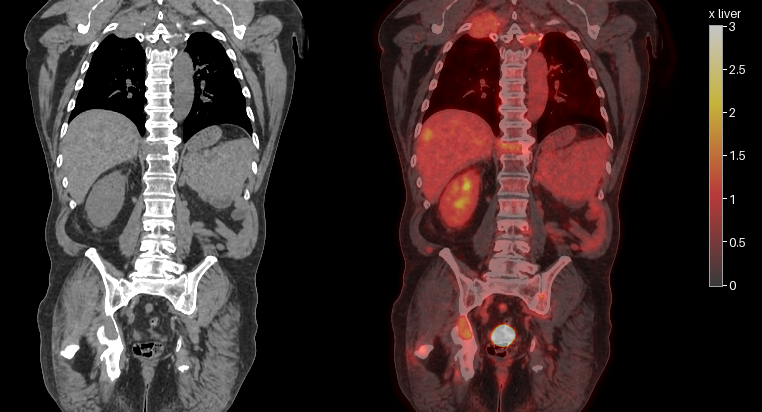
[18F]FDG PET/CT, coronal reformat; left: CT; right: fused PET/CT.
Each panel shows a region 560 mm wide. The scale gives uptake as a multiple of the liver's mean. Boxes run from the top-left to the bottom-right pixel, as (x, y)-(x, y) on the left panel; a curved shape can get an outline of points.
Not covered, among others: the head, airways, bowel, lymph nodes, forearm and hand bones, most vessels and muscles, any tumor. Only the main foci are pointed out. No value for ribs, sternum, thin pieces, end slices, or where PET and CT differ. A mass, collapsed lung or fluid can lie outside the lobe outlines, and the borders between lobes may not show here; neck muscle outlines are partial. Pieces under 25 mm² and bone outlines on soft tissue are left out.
The plane lies in the back part of the trunk.
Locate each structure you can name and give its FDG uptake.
Structures:
- Right adrenal: (129, 157)-(136, 166)
- Right kidney: (85, 172)-(124, 226); about 1.3 x liver
- Liver: (62, 111)-(138, 204); here 1.0 times the whole liver's mean
- Lower lobe of the left lung: (184, 38)-(251, 143); about 0.4 x liver
- Lower lobe of the right lung: (69, 51)-(145, 135); about 0.4 x liver
- Upper lobe of the left lung: outline (196, 34) (210, 35) (216, 43) (221, 45) (224, 53) (211, 42) (208, 42) (204, 37) (192, 37) (192, 35)
- Upper lobe of the right lung: (91, 35)-(142, 62); about 0.4 x liver
- Spleen: (183, 139)-(251, 198); about 0.8 x liver
- Stomach with its contents: (191, 128)-(221, 147); about 0.6 x liver
- Aorta: (173, 53)-(193, 121); about 0.9 x liver
- Left paraspinal muscles: (164, 3)-(183, 30); about 0.5 x liver
- Right paraspinal muscles: (139, 3)-(157, 30); about 0.5 x liver
- Left gluteus maximus: (179, 306)-(237, 411); about 0.2 x liver
- Right gluteus maximus: (57, 362)-(97, 411) and (57, 314)-(62, 326); about 0.2 x liver
- Left gluteus medius: (198, 265)-(229, 324); about 0.2 x liver
- Right gluteus medius: (63, 260)-(99, 339); about 0.2 x liver
- Left psoas muscle: (175, 195)-(189, 247); about 0.2 x liver
- Right psoas muscle: (120, 195)-(142, 254); about 0.2 x liver
- Right iliacus muscle: (108, 262)-(114, 270)
- Left iliac bone: outline (208, 255) (216, 258) (216, 260) (206, 268) (198, 279) (195, 287) (194, 310) (191, 314) (185, 314) (183, 311) (178, 310) (178, 305) (188, 289) (188, 274) (194, 271); about 0.7 x liver
- Left ischium: (178, 364)-(187, 371)
- Left pelvic bone: (177, 340)-(180, 351)
- Right pelvic bone: outline (90, 248) (95, 248) (108, 272) (115, 276) (116, 279) (118, 276) (117, 285) (124, 301) (124, 305) (120, 305) (112, 312) (112, 319) (117, 327) (122, 345) (118, 359) (119, 374) (114, 379) (111, 379) (108, 374) (106, 362) (101, 360) (102, 353) (108, 345) (101, 341) (98, 331) (104, 327) (108, 335) (112, 336) (115, 325) (106, 311) (107, 289) (103, 282) (102, 274) (86, 254); about 0.6 x liver
- Sacrum: (118, 274)-(187, 308); about 0.4 x liver
- Right femur: (61, 345)-(78, 358); about 0.9 x liver
- Left scapula: outline (213, 0) (222, 1) (226, 4) (233, 13) (235, 24) (244, 26) (245, 28) (241, 39) (238, 39) (234, 33) (232, 18) (228, 10) (224, 6) (219, 6) (220, 4); about 0.4 x liver
- Right scapula: outline (99, 0) (103, 0) (92, 10) (89, 15) (88, 30) (86, 33) (80, 33) (78, 28) (79, 23) (83, 23) (85, 25) (88, 22) (88, 13) (91, 7) (94, 6)
- Vertebrae (parts of 17 levels): (158, 0)-(162, 3) and (159, 12)-(162, 18) and (155, 23)-(167, 33) and (145, 34)-(158, 42) and (163, 34)-(178, 42) and (149, 50)-(171, 65) and (147, 67)-(170, 80) and (151, 81)-(170, 94) and (147, 97)-(168, 107) and (152, 110)-(170, 122) and (149, 125)-(171, 140) and (155, 141)-(171, 157) and (146, 158)-(173, 175) and (145, 177)-(174, 195) and (144, 199)-(173, 216) and (143, 220)-(174, 229) and (149, 235)-(156, 237) and (163, 235)-(167, 237) and (140, 240)-(176, 257) and (135, 258)-(183, 278); about 0.5 x liver
- Right ribs: (103, 23)-(117, 31) and (136, 34)-(143, 40) and (90, 41)-(98, 52) and (146, 47)-(149, 58) and (81, 60)-(89, 72) and (76, 79)-(83, 88) and (68, 98)-(75, 110) and (61, 122)-(66, 137) and (57, 154)-(61, 166) and (63, 177)-(66, 187) and (70, 201)-(76, 207)
- Left ribs: (196, 21)-(202, 22) and (212, 31)-(224, 40) and (184, 34)-(189, 39) and (170, 48)-(176, 56) and (226, 50)-(235, 59) and (234, 67)-(241, 77) and (242, 87)-(248, 96) and (246, 107)-(253, 119) and (253, 133)-(258, 147) and (253, 161)-(256, 172) and (244, 191)-(248, 198)
Increased uptake in or close to the right kidney lies at (110, 183)-(114, 188); up to 2.4 x liver.
Further areas of uptake in the abdomen or pelvis: (137, 325)-(160, 345); peak above the display maximum of 3 x liver.